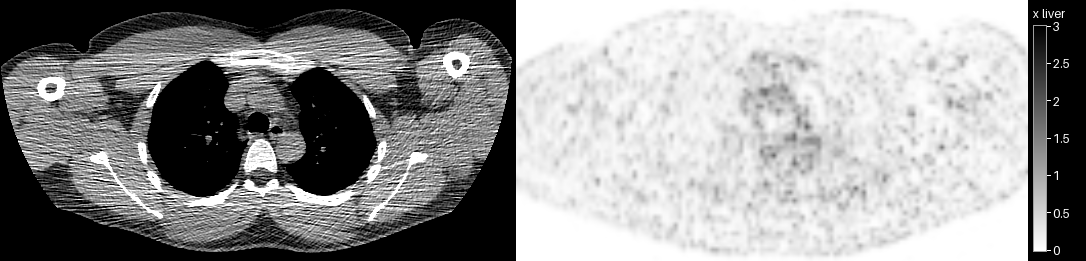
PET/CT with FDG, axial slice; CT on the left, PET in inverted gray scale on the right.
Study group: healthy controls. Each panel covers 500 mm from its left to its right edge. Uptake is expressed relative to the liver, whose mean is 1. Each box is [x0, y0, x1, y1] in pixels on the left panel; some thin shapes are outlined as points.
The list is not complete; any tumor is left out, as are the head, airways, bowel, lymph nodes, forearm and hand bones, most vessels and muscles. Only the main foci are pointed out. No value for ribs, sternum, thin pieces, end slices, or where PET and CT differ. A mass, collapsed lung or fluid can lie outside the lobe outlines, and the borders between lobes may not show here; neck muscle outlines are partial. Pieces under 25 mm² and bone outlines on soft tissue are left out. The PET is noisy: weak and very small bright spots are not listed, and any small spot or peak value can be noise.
Thoracic level.
Left lower lobe: [298, 180, 335, 193]. The left upper lobe is at [287, 71, 374, 190], mean uptake 0.3 times the liver's. The right upper lobe is at [149, 64, 246, 195], mean uptake 0.3 times the liver's. Aorta, [276, 127, 306, 161] and [253, 90, 284, 113], mean uptake 0.8 times the liver's. Left deep back muscles [268, 189, 299, 216]: mean uptake 0.3 times the liver's. Right deep back muscles [226, 191, 259, 218]: mean uptake 0.4 times the liver's. The left humerus is at [443, 51, 469, 77], mean uptake 0.2 times the liver's. The right humerus is at [37, 76, 65, 100], mean uptake 0.2 times the liver's. Left scapula: outline 414,152 424,153 426,157 410,166 397,191 369,220 374,208 391,194 403,177. Right scapula at outline 99,152 106,155 119,181 143,204 159,212 161,217 134,200 118,184 105,165 91,160 90,157. Sternum at [228, 49, 296, 69]. Vertebra, [244, 140, 276, 171] and [244, 185, 277, 195], mean uptake 0.7 times the liver's. Right ribs: [147, 85, 159, 105] and [138, 143, 145, 162] and [147, 172, 162, 191] and outline 233,185 236,185 234,189 219,203 206,205 189,204 218,195. Left ribs: [365, 95, 374, 116] and [378, 142, 385, 161] and [368, 165, 379, 181] and outline 286,185 321,197 353,193 337,204 320,204 298,199.